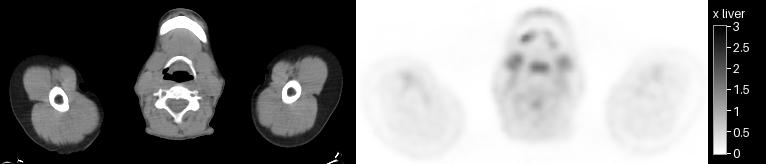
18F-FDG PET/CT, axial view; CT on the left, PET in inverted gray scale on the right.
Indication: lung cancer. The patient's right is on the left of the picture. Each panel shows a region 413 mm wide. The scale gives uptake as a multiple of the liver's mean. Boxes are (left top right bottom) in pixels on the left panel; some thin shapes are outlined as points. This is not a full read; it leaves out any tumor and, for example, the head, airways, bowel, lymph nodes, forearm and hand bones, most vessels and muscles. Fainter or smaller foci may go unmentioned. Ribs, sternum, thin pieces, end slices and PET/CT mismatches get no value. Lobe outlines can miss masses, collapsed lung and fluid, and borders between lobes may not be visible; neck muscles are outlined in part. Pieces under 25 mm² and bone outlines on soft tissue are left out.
Level of the middle cervical spine.
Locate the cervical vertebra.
At (154 87 199 122).
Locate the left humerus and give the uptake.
At (282 80 300 103); about 0.3 x liver.
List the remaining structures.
Right humerus: (49 87 67 110); about 0.2 x liver
Focal uptake at the level of the middle of the neck, over 4 cm in front of the spine, near the midline, at (167 36 172 40): up to 1.6 x liver. Focal uptake at the level of the middle of the neck, near the midline, in front of the spine, at (176 64 190 70): up to 1.6 x liver.